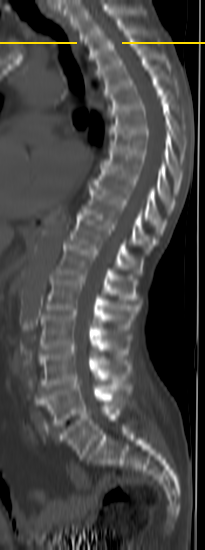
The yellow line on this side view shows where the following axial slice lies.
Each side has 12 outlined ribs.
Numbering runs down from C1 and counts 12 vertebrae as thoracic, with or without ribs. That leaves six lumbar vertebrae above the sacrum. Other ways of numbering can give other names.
The slice is at T3.
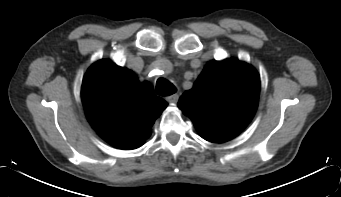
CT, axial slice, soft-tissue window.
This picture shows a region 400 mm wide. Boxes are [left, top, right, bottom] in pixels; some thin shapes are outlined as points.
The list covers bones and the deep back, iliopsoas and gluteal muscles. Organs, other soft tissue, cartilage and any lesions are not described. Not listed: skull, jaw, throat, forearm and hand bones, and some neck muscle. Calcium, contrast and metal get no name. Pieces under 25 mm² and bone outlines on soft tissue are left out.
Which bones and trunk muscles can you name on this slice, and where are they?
Labeled structures:
T3 vertebra: [160, 107, 185, 131]
Part of T4: outline 180,130 202,149 196,150 188,146 176,155 168,148 160,148 152,154 146,154 164,132 167,142 175,146 180,139 181,135 177,131
Left clavicle: [175, 35, 202, 53]
Right clavicle: [135, 30, 161, 51]
Left scapula: outline 284,99 297,99 297,102 285,108 281,125 267,141 266,147 271,156 263,159 257,150 251,149 240,156 230,157 225,162 225,155 259,144 276,127
Right scapula: outline 67,143 89,158 102,161 109,158 114,160 112,163 102,164 89,161 75,163 70,160 72,150 and [42, 100, 66, 140]
Left deep back muscles: [180, 149, 204, 168]
Right deep back muscles: [145, 150, 171, 169]
Right ribs: [90, 51, 101, 62] and [112, 52, 124, 66] and [74, 73, 81, 100] and outline 156,131 157,131 157,132 156,133 156,136 154,139 154,143 152,145 151,145 143,153 139,155 133,155 132,156 119,156 110,151 102,149 100,147 99,147 95,142 95,140 97,140 102,144 107,146 111,149 114,149 115,150 121,150 122,151 129,151 130,150 134,150 135,149 137,149 143,146 146,143 150,141 156,135
Left ribs: [214, 49, 226, 60] and [239, 52, 249, 62] and [259, 66, 267, 90] and outline 258,118 257,124 245,140 232,147 224,148 242,135 and [187, 126, 209, 147]